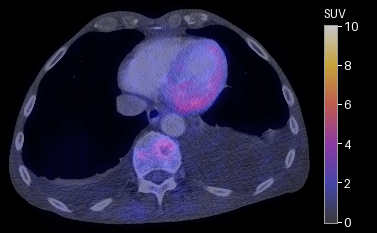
[18F]FDG PET/CT, axial view; PET fused with CT.
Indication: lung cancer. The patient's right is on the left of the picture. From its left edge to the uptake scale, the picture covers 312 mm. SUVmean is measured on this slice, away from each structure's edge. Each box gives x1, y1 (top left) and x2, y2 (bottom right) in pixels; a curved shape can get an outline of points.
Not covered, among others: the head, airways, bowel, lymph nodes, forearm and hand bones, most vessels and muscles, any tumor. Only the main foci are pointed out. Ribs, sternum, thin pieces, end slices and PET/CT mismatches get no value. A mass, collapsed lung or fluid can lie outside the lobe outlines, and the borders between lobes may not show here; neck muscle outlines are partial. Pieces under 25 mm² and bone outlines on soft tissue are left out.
Thoracic level.
On this slice:
- Left lower lobe: x1=210 y1=65 x2=288 y2=135; SUVmean 0.2
- Right lower lobe: x1=23 y1=85 x2=142 y2=178; SUVmean 0.3
- Right middle lobe: x1=38 y1=30 x2=142 y2=92; SUVmean 0.2
- Left upper lobe: outline 211,25 220,25 236,33 268,64 254,67 242,80 229,86 229,49 215,36 197,32 199,28; SUVmean 0.3
- Myocardium: outline 201,38 216,39 227,51 230,67 227,86 210,106 186,109 168,100 161,85 183,50; SUVmean 2.5
- Right atrium: x1=121 y1=70 x2=148 y2=94
- Left ventricle: x1=175 y1=44 x2=220 y2=100; SUVmean 2.2
- Right ventricle: x1=128 y1=36 x2=196 y2=89; SUVmean 1.2
- Aorta: x1=161 y1=113 x2=185 y2=137; SUVmean 1.2
- Inferior vena cava: x1=117 y1=95 x2=145 y2=115; SUVmean 1.0
- Left deep back muscles: x1=166 y1=191 x2=219 y2=217; SUVmean 0.9
- Right deep back muscles: x1=107 y1=197 x2=154 y2=217; SUVmean 1.2
- Vertebra: x1=134 y1=131 x2=180 y2=200; SUVmean 2.4
- Right ribs: x1=46 y1=48 x2=65 y2=69 and x1=24 y1=96 x2=34 y2=117 and x1=15 y1=133 x2=23 y2=149 and x1=20 y1=167 x2=30 y2=184 and x1=49 y1=198 x2=70 y2=212 and x1=92 y1=199 x2=111 y2=209
- Left ribs: x1=248 y1=41 x2=267 y2=60 and x1=283 y1=85 x2=293 y2=104 and x1=289 y1=118 x2=297 y2=134 and x1=286 y1=150 x2=293 y2=167 and x1=254 y1=179 x2=273 y2=194 and x1=206 y1=187 x2=230 y2=195